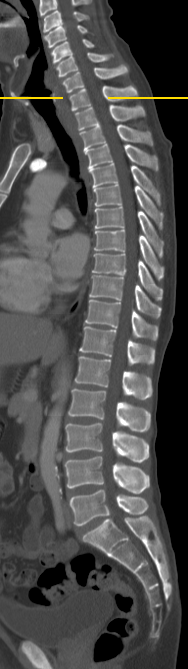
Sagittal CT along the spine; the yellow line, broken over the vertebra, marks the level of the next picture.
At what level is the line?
The line crosses the T1 vertebral body.
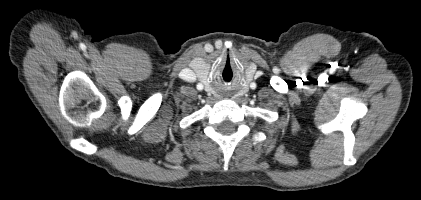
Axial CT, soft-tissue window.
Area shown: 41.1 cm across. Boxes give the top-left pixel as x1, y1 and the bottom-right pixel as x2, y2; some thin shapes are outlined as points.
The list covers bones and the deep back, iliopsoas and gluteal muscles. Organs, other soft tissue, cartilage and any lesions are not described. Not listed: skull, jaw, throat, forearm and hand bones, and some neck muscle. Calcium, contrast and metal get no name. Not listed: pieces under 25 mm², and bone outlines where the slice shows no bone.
Anatomy:
- T1 vertebra: outline 245,126 248,132 239,139 228,156 227,168 223,167 223,149 215,139 206,135 205,129 228,137 and x1=209 y1=100 x2=242 y2=122
- Part of T2: x1=253 y1=133 x2=264 y2=141
- Left 1st rib: x1=249 y1=109 x2=278 y2=121
- Right 1st rib: x1=180 y1=109 x2=204 y2=127
- Left clavicle: x1=271 y1=76 x2=286 y2=92
- Right clavicle: outline 158,93 160,100 154,113 138,130 127,133 119,124 128,124 142,105
- Right humerus: x1=59 y1=70 x2=106 y2=127
- Left scapula: outline 349,97 360,99 366,112 350,127 355,161 345,164 342,134 337,131 325,133 319,125 332,120 341,101
- Right scapula: x1=118 y1=97 x2=132 y2=123 and x1=71 y1=137 x2=95 y2=153
- Left deep back muscles: x1=234 y1=140 x2=261 y2=167
- Right deep back muscles: x1=191 y1=140 x2=219 y2=165